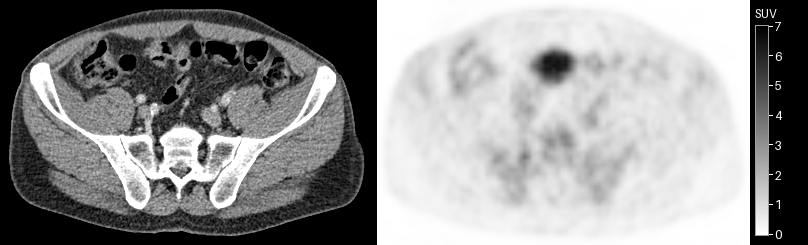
18F-FDG PET/CT, transverse slice; left: CT; right: PET, darker meaning more uptake.
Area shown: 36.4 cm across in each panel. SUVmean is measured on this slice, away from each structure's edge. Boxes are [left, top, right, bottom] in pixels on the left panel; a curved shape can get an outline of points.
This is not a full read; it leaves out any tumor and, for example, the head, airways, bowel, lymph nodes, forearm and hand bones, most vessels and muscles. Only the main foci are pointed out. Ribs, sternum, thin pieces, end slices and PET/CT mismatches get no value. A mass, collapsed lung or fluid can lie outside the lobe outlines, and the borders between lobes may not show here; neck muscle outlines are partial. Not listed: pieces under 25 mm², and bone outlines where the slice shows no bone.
The slice passes through the pelvis.
| Structure | Location | Uptake |
|---|---|---|
| left iliac artery | [221, 88, 234, 105] | - |
| right iliac artery | [135, 94, 145, 102] | - |
| left iliac vein | [203, 109, 222, 127] | - |
| right iliac vein | [138, 104, 149, 119] | - |
| left deep back muscles | [184, 185, 208, 213] | SUVmean 0.9 |
| right deep back muscles | [150, 183, 174, 213] | SUVmean 0.7 |
| left gluteus maximus | [233, 181, 306, 213] | SUVmean 0.6 |
| right gluteus maximus | outline 49,171 59,172 93,191 116,198 122,210 109,210 64,193 50,182 | SUVmean 0.6 |
| left gluteus medius | [246, 97, 342, 188] | SUVmean 0.7 |
| right gluteus medius | outline 26,100 32,101 53,126 103,158 116,174 117,184 108,190 95,187 47,159 27,127 23,108 | SUVmean 0.7 |
| right gluteus minimus | [36, 98, 65, 127] | - |
| left iliopsoas | [227, 78, 313, 134] | SUVmean 0.8 |
| right iliopsoas | [55, 80, 132, 133] | SUVmean 0.8 |
| left ilium | outline 320,66 331,69 336,77 316,113 260,151 243,175 231,204 215,207 210,200 210,189 237,154 240,140 268,137 293,120 309,99 | SUVmean 1.6 |
| right ilium | outline 41,61 48,63 60,105 76,123 101,135 122,135 123,153 148,181 149,197 142,208 129,204 123,183 100,146 46,107 30,79 33,66 | SUVmean 1.7 |
| sacrum | [123, 128, 239, 194] | SUVmean 2.0 |
There is also increased uptake at [160, 52, 194, 78] (peak SUV 6.6 in this picture).